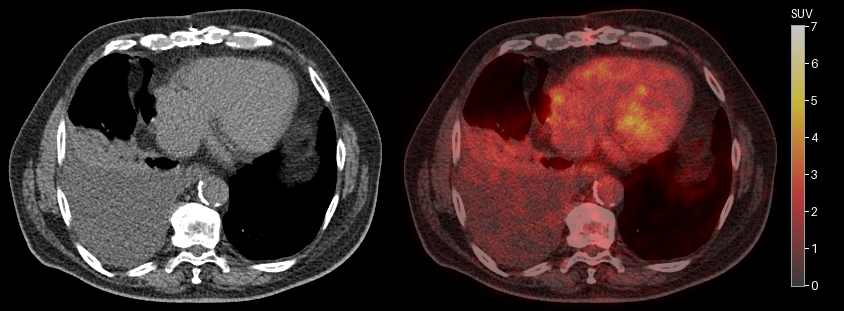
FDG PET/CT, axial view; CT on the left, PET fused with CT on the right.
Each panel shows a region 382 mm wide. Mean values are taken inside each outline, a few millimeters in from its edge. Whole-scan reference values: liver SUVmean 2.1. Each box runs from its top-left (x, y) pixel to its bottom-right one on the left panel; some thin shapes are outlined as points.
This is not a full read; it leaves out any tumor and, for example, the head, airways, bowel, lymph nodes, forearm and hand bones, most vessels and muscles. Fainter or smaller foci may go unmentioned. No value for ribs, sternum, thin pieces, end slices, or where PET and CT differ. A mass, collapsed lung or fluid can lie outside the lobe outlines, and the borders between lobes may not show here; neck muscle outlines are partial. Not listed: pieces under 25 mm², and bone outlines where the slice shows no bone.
The slice passes through the chest.
Structures:
Liver: (82, 141) to (93, 154)
Left lower lobe: (224, 146) to (335, 259); SUVmean about 0.5, well below the liver
Right middle lobe: (69, 54) to (134, 134) and (141, 91) to (149, 119) and (141, 60) to (150, 81) and (152, 159) to (170, 166); SUVmean about 0.4, well below the liver
Left upper lobe: (316, 109) to (335, 147)
Myocardium: (218, 66) to (298, 157); SUVmean about 2.5, above the liver
Right atrium: (154, 88) to (207, 151); SUVmean about 2.3, similar to the liver
Left ventricle: (236, 77) to (286, 139); SUVmean about 2.3, similar to the liver
Right ventricle: (179, 57) to (272, 119); SUVmean about 2.3, similar to the liver
Aorta: (198, 175) to (229, 205); SUVmean about 1.9, similar to the liver
Inferior vena cava: (156, 134) to (198, 156)
Left deep back muscles: (202, 266) to (252, 287); SUVmean about 0.9
Right deep back muscles: (147, 266) to (189, 287); SUVmean about 0.7
Sternum: (178, 27) to (211, 46)
Vertebrae (parts of two levels): (165, 205) to (228, 271) and (192, 268) to (199, 282); SUVmean about 1.5
Right ribs: (57, 121) to (64, 163) and (57, 189) to (70, 227) and (79, 246) to (112, 276) and (130, 263) to (155, 274)
Left ribs: (310, 68) to (329, 100) and (336, 140) to (344, 170) and (324, 195) to (337, 228) and (251, 260) to (294, 271)